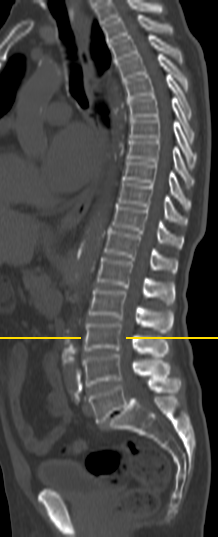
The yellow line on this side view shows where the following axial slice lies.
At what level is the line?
The slice is at L3.
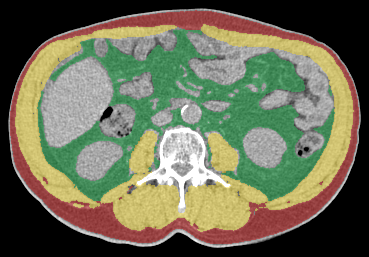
Transverse CT slice, soft-tissue window, with three tissues tinted.
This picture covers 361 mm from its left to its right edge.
Cross-sectional areas at the third lumbar vertebra:
Yellow: skeletal muscle, 169 cm²
Red: subcutaneous fat, 98 cm²
Green: visceral fat, 162 cm²